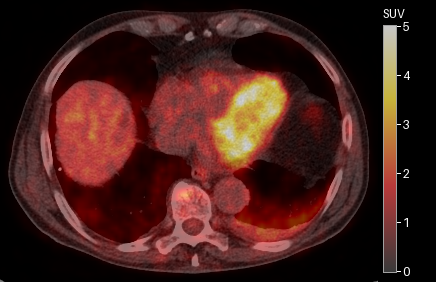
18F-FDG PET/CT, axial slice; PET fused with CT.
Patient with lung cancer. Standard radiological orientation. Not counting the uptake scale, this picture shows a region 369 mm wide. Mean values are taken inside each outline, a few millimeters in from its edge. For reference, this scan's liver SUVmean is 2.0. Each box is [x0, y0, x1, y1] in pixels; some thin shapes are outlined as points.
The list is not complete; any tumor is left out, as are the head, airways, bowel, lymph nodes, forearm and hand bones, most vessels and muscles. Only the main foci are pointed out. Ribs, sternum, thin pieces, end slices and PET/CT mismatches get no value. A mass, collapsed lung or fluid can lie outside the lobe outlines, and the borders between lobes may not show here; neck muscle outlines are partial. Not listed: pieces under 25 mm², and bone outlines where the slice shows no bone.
The slice passes through the chest.
Left lower lobe, [235, 160, 312, 227] and [314, 172, 332, 191] and [311, 201, 321, 209], SUVmean 0.5, well below the liver. Right lower lobe [58, 146, 189, 242] and [49, 104, 55, 142] and [133, 104, 140, 116] and [53, 157, 58, 168]: SUVmean 0.7, well below the liver. The right middle lobe is at [52, 32, 155, 103], SUVmean 0.3, well below the liver. Left upper lobe [233, 33, 337, 106]: SUVmean 0.1, well below the liver. Myocardium outline 258,73 271,73 283,81 288,89 288,108 268,142 254,157 232,159 230,155 245,149 278,108 280,86 271,80 255,83 231,116 218,127 214,139 207,127 230,93: SUVmean 2.7, above the liver. Left atrium at [206, 144, 226, 159]. The right atrium is at [152, 86, 206, 154], SUVmean 1.2, below the liver. Left ventricle [215, 81, 280, 154]: SUVmean 3.7, above the liver. The right ventricle is at [178, 66, 257, 126], SUVmean 1.3, below the liver. The aorta is at [213, 177, 249, 213], SUVmean 1.1, below the liver. Inferior vena cava at [155, 133, 172, 154]. Left deep back muscles, [201, 246, 248, 263], SUVmean 0.6. Right deep back muscles, [143, 247, 188, 263], SUVmean 0.7. The vertebrae (parts of two levels) are at [158, 183, 228, 253] and [192, 254, 197, 265], SUVmean 1.4. Right ribs: outline 73,50 75,50 74,56 61,70 52,88 44,92 52,70 and [41, 133, 52, 176] and outline 56,193 65,200 83,231 95,243 79,233 64,216 56,202 and [119, 237, 150, 249]. The left ribs are at [316, 55, 339, 83] and [343, 115, 351, 148] and [321, 170, 342, 214] and [253, 241, 288, 251].